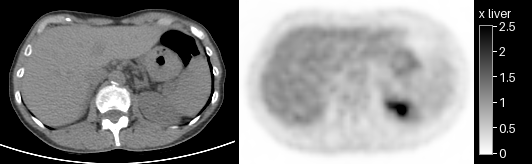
PET/CT with FDG, axial slice; left: CT; right: PET, darker meaning more uptake.
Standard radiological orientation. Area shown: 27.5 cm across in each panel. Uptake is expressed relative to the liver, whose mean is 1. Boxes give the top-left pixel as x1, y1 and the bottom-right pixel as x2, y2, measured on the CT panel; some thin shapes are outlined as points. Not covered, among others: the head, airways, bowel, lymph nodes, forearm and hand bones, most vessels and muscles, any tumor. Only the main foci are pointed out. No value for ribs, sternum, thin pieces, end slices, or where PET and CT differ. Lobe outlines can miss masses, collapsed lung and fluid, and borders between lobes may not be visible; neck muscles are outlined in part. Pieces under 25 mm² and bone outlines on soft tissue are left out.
Abdomen.
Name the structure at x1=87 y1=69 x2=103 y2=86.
IVC.
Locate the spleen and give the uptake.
At x1=165 y1=56 x2=210 y2=115; about 0.7 x liver.
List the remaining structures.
Vertebra: x1=96 y1=85 x2=129 y2=112 and outline 123,117 126,118 126,124 117,131 117,145 112,130 108,127 104,127 103,122 107,120 112,124 116,124
Aorta: x1=108 y1=70 x2=125 y2=83
Right paraspinal muscles: x1=55 y1=128 x2=112 y2=147; about 0.4 x liver
Left paraspinal muscles: x1=121 y1=125 x2=172 y2=148; about 0.4 x liver
Left adrenal: x1=135 y1=78 x2=144 y2=88
Liver: x1=22 y1=25 x2=162 y2=126; here 1.0 times the whole liver's mean
Stomach with its contents: x1=144 y1=46 x2=181 y2=81; about 1.0 x liver
Right psoas muscle: x1=89 y1=104 x2=95 y2=118
Left ribs: x1=212 y1=92 x2=217 y2=102 and x1=190 y1=117 x2=198 y2=124
Left psoas muscle: x1=133 y1=97 x2=138 y2=113
Right adrenal: x1=87 y1=87 x2=94 y2=97
Left kidney: x1=144 y1=93 x2=163 y2=114; about 1.8 x liver
Right ribs: x1=17 y1=69 x2=22 y2=77 and x1=16 y1=91 x2=20 y2=102 and x1=33 y1=117 x2=42 y2=126
Increased uptake in or close to the left kidney lies at x1=150 y1=103 x2=167 y2=115; peak above the display maximum of 2.5 x liver.